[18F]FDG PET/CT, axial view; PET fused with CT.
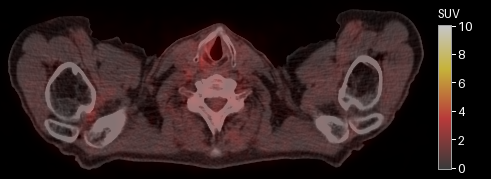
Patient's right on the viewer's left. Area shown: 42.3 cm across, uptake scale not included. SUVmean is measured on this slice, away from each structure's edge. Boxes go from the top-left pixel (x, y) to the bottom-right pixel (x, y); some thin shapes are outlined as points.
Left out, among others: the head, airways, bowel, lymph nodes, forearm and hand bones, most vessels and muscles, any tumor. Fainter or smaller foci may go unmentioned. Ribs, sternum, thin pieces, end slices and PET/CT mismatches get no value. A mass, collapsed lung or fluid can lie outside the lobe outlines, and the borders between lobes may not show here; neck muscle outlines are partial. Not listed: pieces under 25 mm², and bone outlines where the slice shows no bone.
Lower neck.
| Structure | Location | Uptake |
|---|---|---|
| left deep back muscles (part) | (224, 117) to (251, 146) | SUVmean 1.2 |
| right deep back muscles (part) | (176, 113) to (205, 145) | SUVmean 1.0 |
| left clavicle | (316, 116) to (348, 141) | SUVmean 0.5 |
| right clavicle | (84, 110) to (124, 146) | SUVmean 0.5 |
| left humerus | (339, 54) to (381, 112) | SUVmean 0.4 |
| right humerus | (46, 61) to (95, 121) | SUVmean 0.4 |
| left scapula | (347, 111) to (382, 133) | SUVmean 0.5 |
| right scapula | (45, 118) to (81, 141) | SUVmean 0.3 |
| cervical vertebrae (parts of two levels) | (202, 75) to (232, 86) and outline (198, 81) (210, 90) (223, 90) (234, 81) (233, 92) (251, 92) (237, 111) (229, 112) (223, 118) (220, 129) (214, 134) (201, 113) (189, 108) (189, 98) (179, 92) (181, 87) (197, 92) | SUVmean 1.4 |